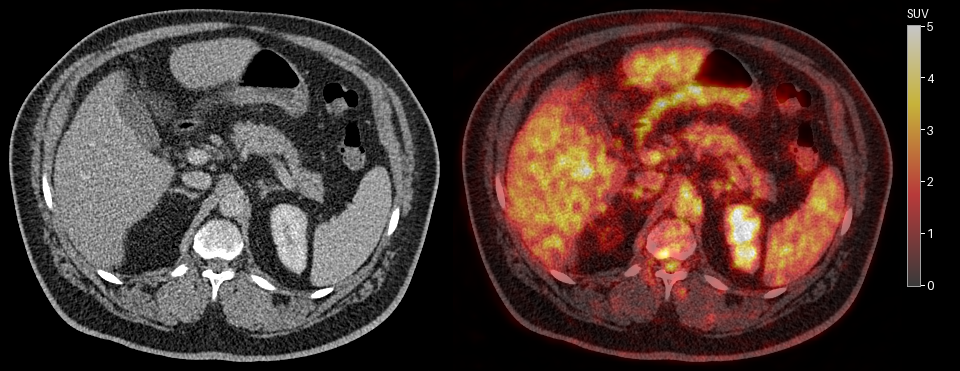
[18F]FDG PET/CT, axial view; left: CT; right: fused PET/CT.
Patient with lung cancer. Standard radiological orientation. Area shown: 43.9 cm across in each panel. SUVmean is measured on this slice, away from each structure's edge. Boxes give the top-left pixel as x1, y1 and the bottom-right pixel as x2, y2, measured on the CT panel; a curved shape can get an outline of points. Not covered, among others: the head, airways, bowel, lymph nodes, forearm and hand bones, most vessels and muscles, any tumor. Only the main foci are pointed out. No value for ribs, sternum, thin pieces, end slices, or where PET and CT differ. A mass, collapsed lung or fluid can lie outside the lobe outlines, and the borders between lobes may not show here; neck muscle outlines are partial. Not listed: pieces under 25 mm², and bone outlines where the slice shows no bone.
Abdominal level.
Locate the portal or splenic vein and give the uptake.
At x1=276 y1=163 x2=295 y2=190 and x1=186 y1=148 x2=207 y2=164; mean SUV 2.3.
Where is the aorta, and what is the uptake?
At x1=219 y1=193 x2=244 y2=216; mean SUV 3.0.
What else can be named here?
Gallbladder: x1=117 y1=92 x2=159 y2=147; mean SUV 1.5
Left kidney: x1=271 y1=205 x2=305 y2=273; mean SUV 4.4
Spleen: x1=310 y1=166 x2=390 y2=285; mean SUV 2.4
IVC: x1=182 y1=171 x2=210 y2=188; mean SUV 1.9
Right ribs: x1=43 y1=179 x2=52 y2=207 and x1=172 y1=265 x2=186 y2=275 and x1=99 y1=271 x2=121 y2=284
Left adrenal: x1=257 y1=180 x2=282 y2=198
Left paraspinal muscles: x1=220 y1=279 x2=302 y2=329; mean SUV 0.8
Liver: x1=54 y1=71 x2=175 y2=267 and x1=170 y1=39 x2=261 y2=91 and x1=149 y1=99 x2=162 y2=116; mean SUV 2.6
Right paraspinal muscles: x1=125 y1=276 x2=209 y2=321; mean SUV 0.7
Left ribs: x1=388 y1=209 x2=398 y2=235 and x1=251 y1=275 x2=272 y2=289 and x1=311 y1=290 x2=330 y2=298
Right adrenal: x1=171 y1=188 x2=198 y2=199
Vertebra: x1=194 y1=233 x2=242 y2=259 and x1=203 y1=269 x2=232 y2=296
Pancreas: outline 237,122 272,126 289,140 296,149 299,165 311,173 321,174 324,189 321,201 300,192 281,153 260,155 237,147 233,141 233,128; mean SUV 2.1
Stomach with its contents: x1=226 y1=48 x2=309 y2=116; mean SUV 1.6; in or next to it: SUV up to 5.0 here
On PET there is increased uptake at x1=278 y1=208 x2=304 y2=244 and x1=285 y1=248 x2=301 y2=259, in or next to the left kidney (highest among them: peak above the display maximum of SUV 5).